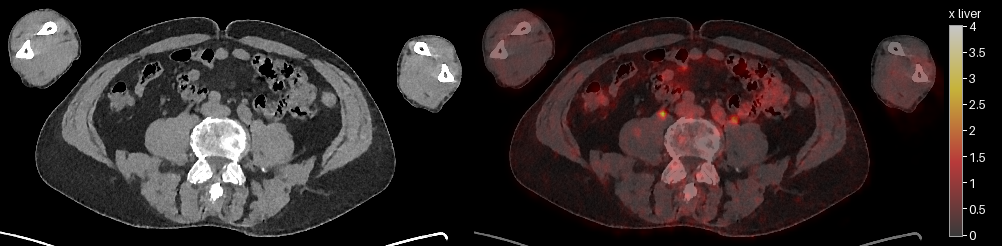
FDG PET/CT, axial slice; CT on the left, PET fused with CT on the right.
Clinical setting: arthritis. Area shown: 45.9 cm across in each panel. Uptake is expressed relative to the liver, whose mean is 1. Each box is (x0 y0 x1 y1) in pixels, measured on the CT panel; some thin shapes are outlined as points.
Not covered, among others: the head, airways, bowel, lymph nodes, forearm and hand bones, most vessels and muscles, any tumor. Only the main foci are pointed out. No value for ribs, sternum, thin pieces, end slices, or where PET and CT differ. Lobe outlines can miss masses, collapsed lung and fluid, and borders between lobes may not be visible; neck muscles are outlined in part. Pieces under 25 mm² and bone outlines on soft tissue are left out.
Abdominal level.
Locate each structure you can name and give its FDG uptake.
Anatomy and uptake:
- Left common iliac artery: (236 105 251 121)
- Right common iliac artery: (208 91 220 102)
- Left common iliac vein: (216 105 229 116)
- Right common iliac vein: (202 102 217 114)
- Left deep back muscles: (224 179 287 222); mean uptake 0.3 times the liver's
- Right deep back muscles: (144 176 206 219); mean uptake 0.2 times the liver's
- Left psoas: (252 123 291 165); mean uptake 0.2 times the liver's
- Right psoas: (147 114 194 159); mean uptake 0.3 times the liver's
- Vertebrae (parts of two levels): (186 119 247 183) and (194 165 210 183) and (223 171 236 183); mean uptake 0.6 times the liver's
There is increased uptake at (186 111 191 116) (peak uptake 3.3 times the liver's mean).